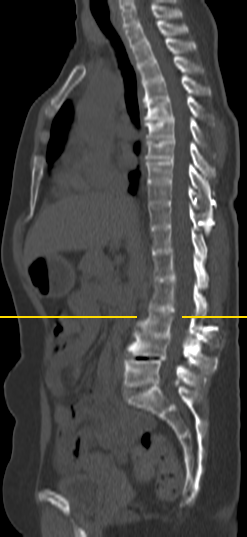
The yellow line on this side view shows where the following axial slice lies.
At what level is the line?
The slice is at L3.
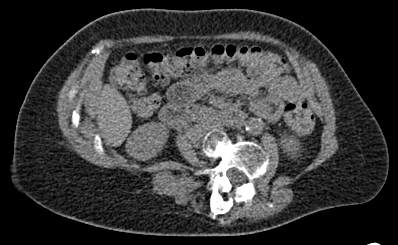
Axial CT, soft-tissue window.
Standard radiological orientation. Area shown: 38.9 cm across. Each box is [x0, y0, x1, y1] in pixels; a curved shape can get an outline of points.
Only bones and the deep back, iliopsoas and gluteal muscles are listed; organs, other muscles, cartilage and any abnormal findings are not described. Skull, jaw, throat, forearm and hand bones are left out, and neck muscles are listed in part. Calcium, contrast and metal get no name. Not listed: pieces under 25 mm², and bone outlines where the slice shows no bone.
The part of L2 is at [214, 199, 232, 212] and [236, 190, 245, 200] and [219, 184, 230, 190]. L3: [198, 142, 267, 203]. Right rib 10: [72, 111, 78, 124]. The right rib 11 is at [96, 136, 101, 149]. Left paraspinal muscles at [231, 191, 287, 221]. Right paraspinal muscles: [156, 176, 207, 214]. The left psoas muscle is at [265, 139, 275, 157] and [266, 167, 273, 180]. Right psoas muscle at [176, 127, 201, 163].